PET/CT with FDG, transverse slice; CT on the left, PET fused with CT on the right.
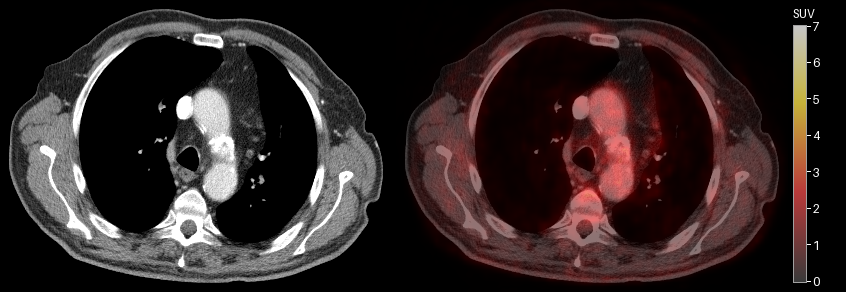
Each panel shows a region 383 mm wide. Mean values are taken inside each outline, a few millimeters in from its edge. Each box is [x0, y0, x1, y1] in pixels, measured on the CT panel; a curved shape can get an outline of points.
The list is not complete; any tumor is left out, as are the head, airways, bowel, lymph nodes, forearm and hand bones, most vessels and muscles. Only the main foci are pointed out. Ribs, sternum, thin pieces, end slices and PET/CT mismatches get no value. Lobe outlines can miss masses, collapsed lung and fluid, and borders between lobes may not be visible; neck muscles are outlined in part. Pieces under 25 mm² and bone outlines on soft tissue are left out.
The slice passes through the chest.
On this slice:
Right lower lobe: outline 172,190 170,203 158,223 141,230 118,226 136,218
Left upper lobe: [217, 47, 316, 243]; SUVmean 0.4
Right upper lobe: [80, 36, 221, 224]; SUVmean 0.3
Aorta: [194, 88, 236, 200]; SUVmean 1.9
Left deep back muscles: [188, 244, 222, 266]; SUVmean 0.6
Right deep back muscles: [143, 239, 179, 260]; SUVmean 0.7
Left scapula: outline 344,171 349,171 352,175 343,184 340,199 336,207 327,220 315,229 306,239 303,251 294,253 302,241 333,208 339,193 339,175
Right scapula: outline 42,146 54,151 51,167 53,182 75,216 88,227 90,237 81,229 67,225 68,210 51,184 48,173 50,159 41,151
Sternum: [194, 34, 222, 47]
Vertebrae (parts of two levels): [175, 190, 205, 212] and outline 179,213 201,218 202,229 216,238 219,246 204,241 183,244 173,237 154,237 157,231 176,224 and [179, 256, 184, 266]; SUVmean 1.5
Right ribs: outline 118,51 121,52 108,62 91,85 75,133 74,113 78,97 94,71 111,54 and [74, 165, 84, 192] and [156, 211, 174, 228] and [91, 214, 119, 237]
Left ribs: [289, 73, 321, 127] and [311, 167, 322, 204] and [205, 216, 219, 234] and outline 299,224 301,226 287,244 271,252 265,252 271,249 275,239